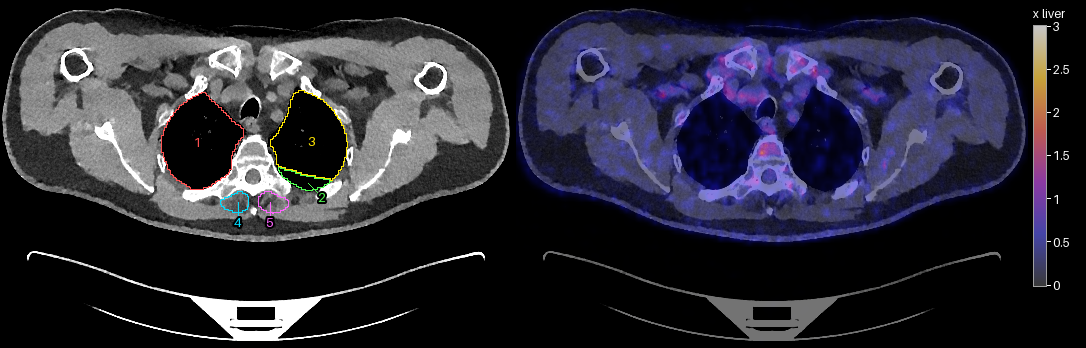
18F-FDG PET/CT, axial view; left: CT; right: fused PET/CT.
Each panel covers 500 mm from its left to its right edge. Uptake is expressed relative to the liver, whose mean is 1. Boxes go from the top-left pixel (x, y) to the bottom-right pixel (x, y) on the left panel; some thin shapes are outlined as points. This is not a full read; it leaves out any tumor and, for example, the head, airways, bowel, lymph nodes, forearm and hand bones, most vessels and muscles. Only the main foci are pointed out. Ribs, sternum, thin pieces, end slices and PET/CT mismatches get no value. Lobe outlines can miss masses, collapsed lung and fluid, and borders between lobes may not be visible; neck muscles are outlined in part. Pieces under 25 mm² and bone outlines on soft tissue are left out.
Thoracic level.
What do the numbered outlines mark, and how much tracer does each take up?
1: right upper lobe, mean uptake 0.2 times the liver's
2: left lower lobe
3: left upper lobe, mean uptake 0.2 times the liver's
4: right deep back muscles, mean uptake 0.3 times the liver's
5: left deep back muscles, mean uptake 0.3 times the liver's
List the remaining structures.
Left clavicle: (272, 50) to (301, 78); mean uptake 0.9 times the liver's
Right clavicle: (209, 44) to (241, 75); mean uptake 0.7 times the liver's
Left humerus: (416, 61) to (447, 94); mean uptake 0.1 times the liver's
Right humerus: (61, 47) to (91, 80); mean uptake 0.2 times the liver's
Left scapula: outline (398, 130) (409, 132) (409, 141) (393, 148) (383, 174) (372, 186) (365, 189) (357, 200) (351, 200) (351, 196) (369, 184) (387, 163) (391, 142)
Right scapula: outline (106, 122) (111, 125) (115, 143) (123, 160) (141, 182) (152, 188) (151, 190) (141, 186) (130, 175) (115, 148) (101, 141) (96, 135) (96, 127) (102, 127)
Vertebrae (parts of two levels): (235, 138) to (271, 161) and (218, 164) to (286, 198); mean uptake 1.0 times the liver's
Right ribs: (184, 75) to (207, 99) and (158, 112) to (173, 125) and (158, 156) to (165, 172) and outline (232, 169) (232, 175) (216, 195) (197, 199) (184, 196) (186, 191) (201, 190) (212, 186)
Left ribs: (301, 74) to (320, 97) and (334, 110) to (347, 122) and (346, 148) to (351, 165) and (272, 167) to (291, 191) and (314, 182) to (339, 198)